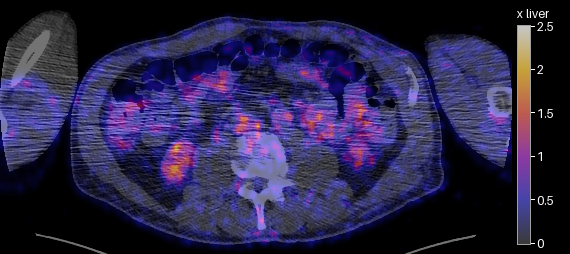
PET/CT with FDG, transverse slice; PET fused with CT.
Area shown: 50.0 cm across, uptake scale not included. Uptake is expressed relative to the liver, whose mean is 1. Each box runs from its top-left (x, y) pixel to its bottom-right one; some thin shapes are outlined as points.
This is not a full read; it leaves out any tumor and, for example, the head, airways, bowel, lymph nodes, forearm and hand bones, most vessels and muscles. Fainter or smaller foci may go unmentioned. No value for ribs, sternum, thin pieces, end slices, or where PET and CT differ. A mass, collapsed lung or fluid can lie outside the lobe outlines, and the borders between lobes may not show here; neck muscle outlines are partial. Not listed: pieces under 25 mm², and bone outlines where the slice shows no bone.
Abdominal level.
Left kidney, (347, 141) to (370, 163), mean uptake 1.2 times the liver's. Right kidney, (159, 139) to (192, 184), mean uptake 1.3 times the liver's. Aorta, (272, 108) to (292, 129), mean uptake 0.8 times the liver's. Inferior vena cava, (233, 116) to (260, 130), mean uptake 1.1 times the liver's. Left deep back muscles, (268, 191) to (340, 230), mean uptake 0.2 times the liver's. Right deep back muscles, (181, 199) to (254, 233), mean uptake 0.2 times the liver's. Left psoas, (286, 132) to (336, 181), mean uptake 0.2 times the liver's. The right psoas is at (192, 137) to (231, 188), mean uptake 0.2 times the liver's. The vertebrae (parts of two levels) are at (238, 132) to (291, 201) and (232, 162) to (260, 176) and (238, 185) to (245, 193) and outline (266, 188) (270, 189) (271, 199) (263, 200) (262, 221) (265, 227) (258, 228) (257, 208) (253, 199) (244, 198) (244, 189) (259, 194), mean uptake 0.6 times the liver's. Left rib: (409, 76) to (417, 104).